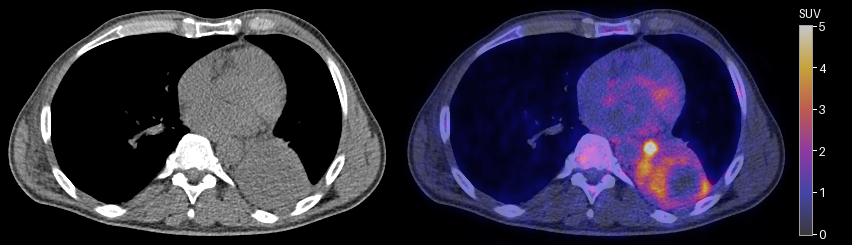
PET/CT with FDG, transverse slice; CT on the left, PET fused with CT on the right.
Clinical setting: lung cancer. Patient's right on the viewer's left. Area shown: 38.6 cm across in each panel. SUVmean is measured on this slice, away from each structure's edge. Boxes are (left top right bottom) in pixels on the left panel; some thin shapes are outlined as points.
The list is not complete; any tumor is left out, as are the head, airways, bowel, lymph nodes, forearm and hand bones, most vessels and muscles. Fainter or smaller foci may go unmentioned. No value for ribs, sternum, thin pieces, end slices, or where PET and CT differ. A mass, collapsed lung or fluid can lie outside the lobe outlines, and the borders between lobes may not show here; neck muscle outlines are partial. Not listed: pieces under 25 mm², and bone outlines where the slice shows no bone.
The slice passes through the chest.
Structures:
- Lower lobe of the right lung: (52 72 188 203); mean SUV 0.4
- Middle lobe of the right lung: (69 33 234 111); mean SUV 0.3
- Upper lobe of the left lung: (246 35 340 182); mean SUV 0.3
- Heart muscle: (242 76 286 123); mean SUV 1.6
- Left atrium: (186 101 255 134); mean SUV 0.9
- Right atrium: (176 58 212 103); mean SUV 0.9
- Left ventricle: (232 81 265 112); mean SUV 1.3
- Right ventricle: (218 46 277 75); mean SUV 0.9
- Aorta: (216 138 241 163) and (218 84 223 91); mean SUV 1.1
- Left paraspinal muscles: (196 190 243 222); mean SUV 0.6
- Right paraspinal muscles: (141 187 186 219); mean SUV 0.5
- Sternum: (194 21 236 35)
- Vertebrae (parts of three levels): (172 135 217 169) and (175 173 185 179) and (204 175 214 182) and outline 173,178 178,181 185,181 189,186 215,182 214,186 202,189 192,202 186,190 173,183 and (189 209 192 216); mean SUV 1.9
- Right ribs: outline 119,26 118,32 121,37 99,43 76,55 82,47 and (41 107 51 143) and (159 160 174 177) and (53 169 77 199) and (96 206 124 216)
- Left ribs: (330 63 346 114) and (327 156 343 185) and (213 164 233 185) and (292 195 320 214) and (252 210 275 222)
An area of increased uptake lies in the chest, left of the midline, covering (237 139 276 199); peak above the display maximum of SUV 5. Focal uptake in the chest, left of the midline, next to a left rib and the upper lobe of the left lung, at (299 179 311 198): SUV up to 4.2 here.